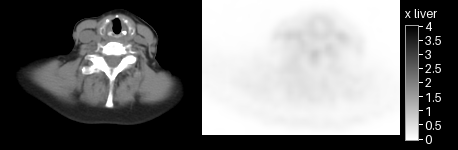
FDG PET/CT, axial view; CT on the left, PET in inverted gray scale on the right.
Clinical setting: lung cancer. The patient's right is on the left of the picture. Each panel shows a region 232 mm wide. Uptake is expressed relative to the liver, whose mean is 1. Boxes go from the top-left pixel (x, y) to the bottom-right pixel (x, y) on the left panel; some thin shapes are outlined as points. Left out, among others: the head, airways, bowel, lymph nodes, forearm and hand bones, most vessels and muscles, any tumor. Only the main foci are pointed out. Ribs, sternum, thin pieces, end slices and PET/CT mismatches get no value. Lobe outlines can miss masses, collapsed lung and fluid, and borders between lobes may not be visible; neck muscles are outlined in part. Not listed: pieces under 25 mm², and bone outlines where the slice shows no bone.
The slice passes through the thoracic inlet.
Anatomy and uptake:
- Left deep back muscles: (116, 78) to (134, 100); mean uptake 0.4 times the liver's
- Right deep back muscles: (85, 74) to (104, 98); mean uptake 0.5 times the liver's
- Vertebrae (parts of three levels): (95, 42) to (134, 54) and outline (88, 55) (101, 57) (111, 68) (115, 68) (126, 57) (131, 56) (135, 59) (119, 71) (111, 82) (103, 70) (96, 70) (93, 62) (85, 57) and (82, 67) to (96, 74) and (106, 92) to (112, 106)